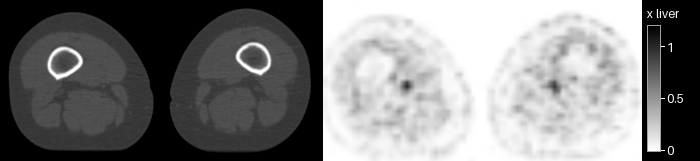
18F-FDG PET/CT, transverse slice (bone window); left: CT; right: PET, darker meaning more uptake.
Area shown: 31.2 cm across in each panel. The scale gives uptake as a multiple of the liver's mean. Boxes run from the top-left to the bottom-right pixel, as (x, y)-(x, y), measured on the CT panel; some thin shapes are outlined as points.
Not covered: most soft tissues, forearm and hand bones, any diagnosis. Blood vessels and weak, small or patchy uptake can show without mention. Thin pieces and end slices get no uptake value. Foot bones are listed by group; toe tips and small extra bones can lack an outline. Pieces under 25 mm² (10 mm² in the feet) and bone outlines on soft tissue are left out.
The slice passes through the thighs.
On this slice:
- Left femur: (235, 41)-(271, 75); mean uptake 0.1 times the liver's
- Right femur: (47, 46)-(82, 80); mean uptake 0.1 times the liver's